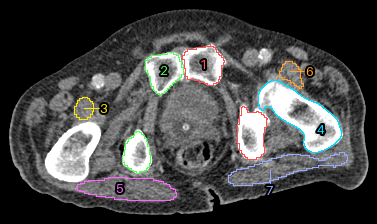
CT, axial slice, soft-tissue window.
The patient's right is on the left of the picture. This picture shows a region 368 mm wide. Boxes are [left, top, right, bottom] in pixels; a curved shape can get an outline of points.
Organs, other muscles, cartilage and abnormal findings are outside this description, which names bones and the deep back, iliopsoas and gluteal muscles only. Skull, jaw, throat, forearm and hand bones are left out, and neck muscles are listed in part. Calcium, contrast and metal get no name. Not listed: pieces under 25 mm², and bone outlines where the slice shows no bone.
Pelvic level.
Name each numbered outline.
1: left hip bone
2: right hip bone
3: right iliopsoas
4: left femur
5: right gluteus maximus
6: left iliopsoas
7: left gluteus maximus
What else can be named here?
Right femur: [45, 121, 100, 182]